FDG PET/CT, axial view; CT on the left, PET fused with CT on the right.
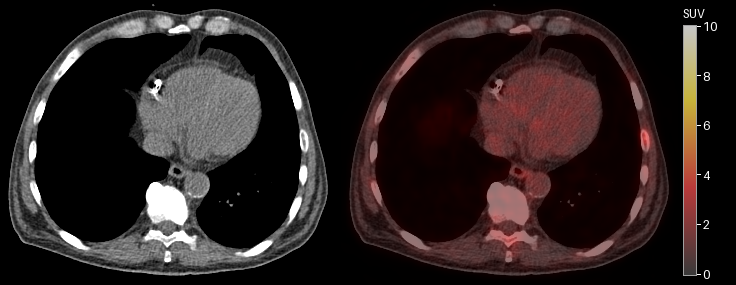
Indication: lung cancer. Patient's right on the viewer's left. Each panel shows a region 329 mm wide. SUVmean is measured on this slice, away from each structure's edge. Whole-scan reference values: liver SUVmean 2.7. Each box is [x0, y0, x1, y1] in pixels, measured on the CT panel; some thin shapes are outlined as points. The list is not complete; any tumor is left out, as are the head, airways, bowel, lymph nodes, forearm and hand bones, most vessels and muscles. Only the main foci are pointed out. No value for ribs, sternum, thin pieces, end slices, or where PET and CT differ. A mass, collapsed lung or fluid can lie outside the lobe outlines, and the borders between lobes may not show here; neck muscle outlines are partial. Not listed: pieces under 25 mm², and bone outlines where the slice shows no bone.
Chest.
[{"structure": "left lower lobe", "location": "[197, 126, 299, 247]", "uptake": "SUVmean 0.4, well below the liver"}, {"structure": "right lower lobe", "location": "[36, 87, 167, 240]", "uptake": "SUVmean 0.4, well below the liver"}, {"structure": "right middle lobe", "location": "[50, 34, 189, 99]", "uptake": "SUVmean 0.3, well below the liver"}, {"structure": "left upper lobe", "location": "outline 222,35 249,35 266,47 289,87 296,125 279,126 253,143 264,120 264,95 257,85 256,75 250,73 232,51 218,46 207,46 202,51 205,38", "uptake": "SUVmean 0.3, well below the liver"}, {"structure": "myocardium", "location": "outline 231,77 249,78 259,87 264,100 263,120 246,150 229,159 216,160 210,154 235,146 250,131 257,110 253,89 246,83 227,86 196,118 190,133 185,128 185,120 194,104 214,84", "uptake": "SUVmean 1.2, below the liver"}, {"structure": "left atrium", "location": "[187, 135, 209, 157]"}, {"structure": "right atrium", "location": "[139, 91, 182, 150]", "uptake": "SUVmean 1.4, below the liver"}, {"structure": "left ventricle", "location": "[190, 84, 256, 153]", "uptake": "SUVmean 1.6, below the liver"}, {"structure": "right ventricle", "location": "[159, 61, 233, 122]", "uptake": "SUVmean 1.5, below the liver"}, {"structure": "aorta", "location": "[183, 172, 209, 197]", "uptake": "SUVmean 1.5, below the liver"}, {"structure": "inferior vena cava", "location": "[143, 134, 173, 156]"}, {"structure": "left deep back muscles", "location": "[173, 244, 222, 263]", "uptake": "SUVmean 0.9"}, {"structure": "right deep back muscles", "location": "[113, 241, 162, 259]", "uptake": "SUVmean 0.9"}, {"structure": "vertebrae (parts of two levels)", "location": "[147, 183, 186, 225] and [142, 231, 195, 248] and [165, 251, 170, 260]", "uptake": "SUVmean 1.5"}, {"structure": "right ribs", "location": "[54, 52, 76, 79] and [34, 101, 44, 122] and [30, 141, 35, 162] and [31, 183, 39, 205] and [60, 232, 89, 248]"}, {"structure": "left ribs", "location": "[290, 83, 299, 108] and [300, 131, 307, 151] and [299, 166, 306, 183] and [287, 198, 299, 225] and [236, 241, 270, 256]"}]